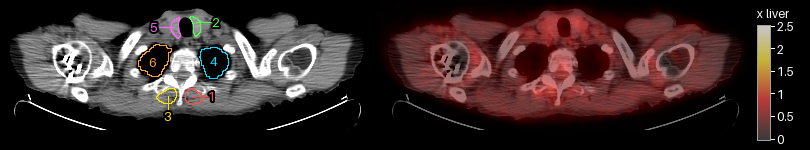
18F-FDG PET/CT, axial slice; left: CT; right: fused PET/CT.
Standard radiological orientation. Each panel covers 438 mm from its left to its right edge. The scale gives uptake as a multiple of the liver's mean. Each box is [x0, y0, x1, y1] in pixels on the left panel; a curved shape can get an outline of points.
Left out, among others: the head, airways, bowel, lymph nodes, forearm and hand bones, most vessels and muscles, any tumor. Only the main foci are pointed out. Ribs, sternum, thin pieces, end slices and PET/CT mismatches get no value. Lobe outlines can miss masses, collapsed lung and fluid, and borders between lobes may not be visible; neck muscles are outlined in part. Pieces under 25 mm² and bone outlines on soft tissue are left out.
Level of the thoracic inlet.
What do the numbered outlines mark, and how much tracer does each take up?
1: left deep back muscles, mean uptake 0.6 times the liver's
2: left thyroid lobe
3: right deep back muscles, mean uptake 0.7 times the liver's
4: left upper lobe
5: right thyroid lobe
6: right upper lobe
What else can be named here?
Left clavicle: outline 237,34 245,39 254,53 254,63 256,65 260,63 259,72 262,78 258,78 252,73 237,41
Right clavicle: [121, 32, 139, 58]
Left humerus: [278, 43, 316, 81]; mean uptake 0.3 times the liver's
Right humerus: [53, 42, 91, 81]; mean uptake 0.2 times the liver's
Left scapula: [260, 50, 275, 77] and [287, 81, 303, 96]
Right scapula: [90, 54, 113, 76] and [72, 87, 87, 100]; mean uptake 0.4 times the liver's
Vertebrae (parts of three levels): [180, 49, 194, 56] and [171, 53, 194, 72] and [155, 76, 176, 92] and [186, 77, 195, 84] and [176, 83, 191, 104] and [197, 86, 204, 94]; mean uptake 0.7 times the liver's
Right ribs: [136, 46, 147, 54] and [131, 69, 139, 76] and [143, 79, 162, 89]
Left ribs: [223, 45, 233, 53] and [225, 71, 235, 79]